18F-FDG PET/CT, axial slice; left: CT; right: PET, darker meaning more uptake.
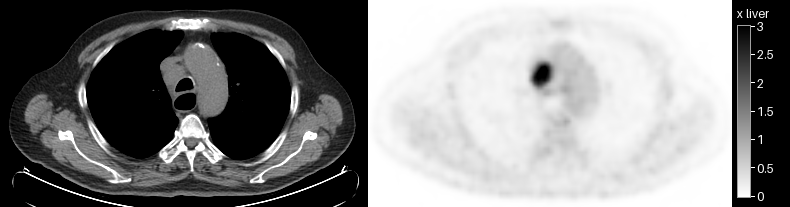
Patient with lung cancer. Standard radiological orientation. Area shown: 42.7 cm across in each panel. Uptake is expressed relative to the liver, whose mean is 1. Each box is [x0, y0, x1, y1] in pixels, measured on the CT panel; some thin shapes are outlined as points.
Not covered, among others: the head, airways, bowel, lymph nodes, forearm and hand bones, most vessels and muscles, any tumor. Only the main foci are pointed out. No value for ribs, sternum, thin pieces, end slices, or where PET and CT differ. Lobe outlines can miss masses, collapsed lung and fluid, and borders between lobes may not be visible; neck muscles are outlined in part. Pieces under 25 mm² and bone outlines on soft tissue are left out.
Thoracic level.
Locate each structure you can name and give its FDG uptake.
Outlined structures:
- Left lower lobe: [208, 123, 265, 158]; mean uptake 0.2 times the liver's
- Left upper lobe: [209, 33, 289, 146]; mean uptake 0.1 times the liver's
- Right upper lobe: [87, 31, 182, 156]; mean uptake 0.2 times the liver's
- Aorta: [185, 45, 228, 115]; mean uptake 0.7 times the liver's
- Left deep back muscles: [195, 156, 218, 173]; mean uptake 0.3 times the liver's
- Right deep back muscles: [160, 155, 187, 173]; mean uptake 0.3 times the liver's
- Left scapula: outline 307,131 315,133 316,136 313,139 305,140 300,149 285,162 267,170 262,176 262,181 251,181 273,164 275,166 281,163 295,152 301,145 303,136
- Right scapula: outline 67,130 71,132 75,145 86,157 116,170 129,180 111,181 110,172 80,154 70,140 59,137 60,131
- Sternum: [173, 19, 203, 29]
- Vertebrae (parts of two levels): [179, 115, 205, 137] and [163, 141, 186, 162] and [195, 143, 216, 162] and [185, 151, 196, 169]; mean uptake 0.7 times the liver's
- Right ribs: [94, 45, 111, 65] and [79, 86, 85, 106] and [89, 123, 106, 151] and [160, 131, 179, 157]
- Left ribs: [268, 45, 285, 66] and [290, 88, 297, 114] and [204, 133, 223, 159] and outline 282,134 284,134 284,138 277,149 265,160 257,164 235,164 224,160 235,163 256,162 264,157 266,151
Focal uptake in the chest, right of the midline, next to the right upper lobe, at [163, 62, 184, 87]: peak over 3 x liver, where the scale ends.